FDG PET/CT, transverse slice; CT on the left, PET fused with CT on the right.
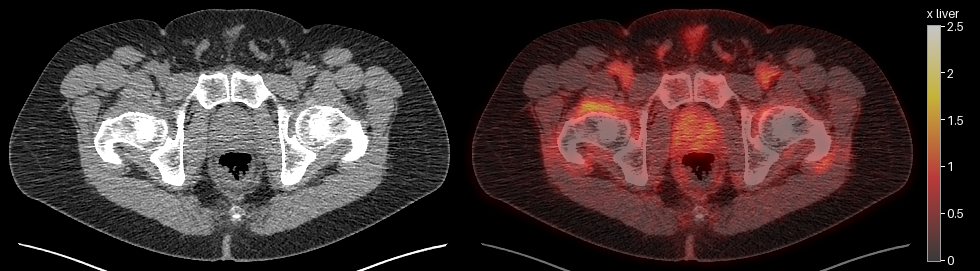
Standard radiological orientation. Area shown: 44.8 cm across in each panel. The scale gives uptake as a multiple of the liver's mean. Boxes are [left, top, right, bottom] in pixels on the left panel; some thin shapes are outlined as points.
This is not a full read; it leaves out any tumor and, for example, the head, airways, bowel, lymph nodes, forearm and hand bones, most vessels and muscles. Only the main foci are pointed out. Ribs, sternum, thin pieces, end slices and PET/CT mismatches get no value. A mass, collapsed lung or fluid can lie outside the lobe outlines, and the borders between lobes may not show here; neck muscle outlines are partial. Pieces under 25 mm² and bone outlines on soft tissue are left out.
Pelvic level.
The left femoral artery is at [308, 68, 313, 75]. Right femoral artery: [149, 65, 156, 70]. Left femoral vein at [295, 71, 302, 79]. Right femoral vein: [158, 68, 168, 78]. Left gluteus maximus outline 372,159 381,160 382,171 376,184 367,192 279,232 265,233 255,228 258,214 278,197 313,188: mean uptake 0.3 times the liver's. The right gluteus maximus is at outline 89,162 118,176 153,186 163,193 190,200 210,216 210,228 205,233 181,232 108,198 89,181 86,175, mean uptake 0.3 times the liver's. Right gluteus medius: [81, 123, 90, 133]. Left iliopsoas [314, 71, 347, 105]: mean uptake 0.4 times the liver's. The right iliopsoas is at [121, 71, 153, 102], mean uptake 0.4 times the liver's. Left acetabulum and ischium [278, 106, 314, 185]: mean uptake 0.3 times the liver's. Left pubic bone, [231, 72, 268, 107], mean uptake 0.7 times the liver's. Right acetabulum and ischium [151, 111, 184, 185]: mean uptake 0.4 times the liver's. Right pubic bone, [194, 72, 228, 108], mean uptake 0.6 times the liver's. Coccyx or lowest sacrum: [232, 208, 239, 218]. Left femur, [295, 105, 367, 161], mean uptake 0.3 times the liver's. Right femur [94, 111, 167, 164]: mean uptake 0.3 times the liver's.